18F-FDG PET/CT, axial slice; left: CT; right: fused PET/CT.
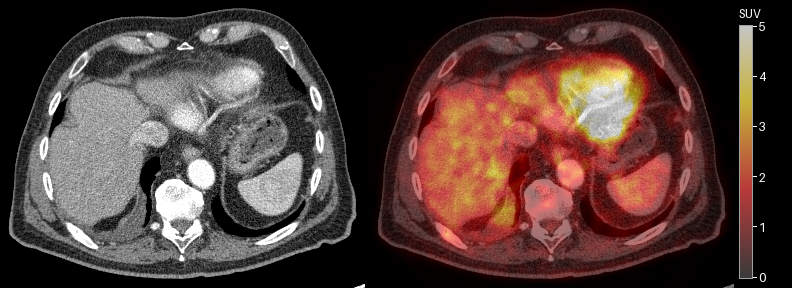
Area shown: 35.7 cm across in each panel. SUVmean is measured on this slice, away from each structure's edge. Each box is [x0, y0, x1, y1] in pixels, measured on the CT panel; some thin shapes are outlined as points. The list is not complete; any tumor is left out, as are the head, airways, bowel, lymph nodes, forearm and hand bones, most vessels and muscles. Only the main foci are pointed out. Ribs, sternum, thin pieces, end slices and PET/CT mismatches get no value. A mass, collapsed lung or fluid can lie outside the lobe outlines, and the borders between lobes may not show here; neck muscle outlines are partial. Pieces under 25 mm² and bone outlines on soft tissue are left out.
Lower chest and upper abdomen.
Anatomy and uptake:
- Liver: [50, 73, 188, 223]; SUVmean about 2.3
- Left lower lobe: outline 216,196 225,214 250,230 268,229 297,212 301,205 302,209 291,221 274,231 258,235 230,234 213,215 212,202
- Right lower lobe: [141, 158, 158, 223] and [52, 104, 63, 127]
- Left upper lobe: [287, 68, 303, 91]
- Spleen: [238, 153, 302, 215]; SUVmean about 1.9
- Stomach: [229, 113, 286, 172]; SUVmean about 1.3
- Myocardium: [233, 82, 266, 121]; peak over SUV 5, where the scale ends
- Right ventricle: [195, 61, 260, 100]; SUVmean about 3.6
- Aorta: [187, 159, 214, 187]; SUVmean about 2.1
- Inferior vena cava: [135, 121, 168, 146]; SUVmean about 1.8
- Left deep back muscles: [189, 238, 246, 260]; SUVmean about 0.7
- Right deep back muscles: [118, 239, 175, 260]; SUVmean about 0.8
- Vertebrae (parts of two levels): [156, 179, 201, 215] and [187, 221, 200, 231] and [162, 222, 177, 232] and outline 196,230 201,230 200,234 186,245 183,252 179,251 178,245 174,241 162,234 171,233 183,238; SUVmean about 1.1
- Right ribs: [70, 53, 86, 77] and [49, 93, 60, 114] and [41, 138, 48, 158] and [44, 173, 52, 198] and [67, 222, 97, 248]
- Left ribs: [280, 42, 294, 66] and [310, 87, 320, 109] and [316, 132, 322, 152] and [312, 168, 320, 194] and [256, 222, 295, 243]